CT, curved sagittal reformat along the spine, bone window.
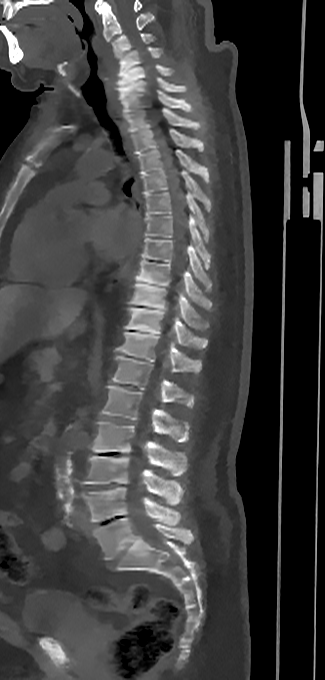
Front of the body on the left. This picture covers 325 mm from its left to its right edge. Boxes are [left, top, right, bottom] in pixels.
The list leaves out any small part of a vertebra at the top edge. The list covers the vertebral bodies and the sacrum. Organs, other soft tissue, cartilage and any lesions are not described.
[{"structure": "C2", "location": "[102, 0, 122, 39] (cut by the top edge)"}, {"structure": "C3", "location": "[113, 34, 130, 53]"}, {"structure": "C4", "location": "[120, 50, 139, 67]"}, {"structure": "C5", "location": "[120, 66, 142, 81]"}, {"structure": "C6", "location": "[126, 80, 144, 93]"}, {"structure": "C7", "location": "[123, 94, 144, 111]"}, {"structure": "T1", "location": "[128, 110, 148, 129]"}, {"structure": "T2", "location": "[134, 129, 155, 149]"}, {"structure": "T3", "location": "[140, 150, 161, 169]"}, {"structure": "T4", "location": "[143, 172, 167, 189]"}, {"structure": "T5", "location": "[146, 192, 170, 212]"}, {"structure": "T6", "location": "[146, 214, 172, 235]"}, {"structure": "T7", "location": "[143, 238, 172, 259]"}, {"structure": "T8", "location": "[140, 260, 170, 283]"}, {"structure": "T9", "location": "[134, 282, 165, 307]"}, {"structure": "T10", "location": "[131, 306, 162, 331]"}, {"structure": "T11", "location": "[123, 330, 156, 357]"}, {"structure": "T12", "location": "[115, 356, 152, 385]"}, {"structure": "L1", "location": "[104, 386, 141, 417]"}, {"structure": "L2", "location": "[95, 420, 134, 451]"}, {"structure": "L3", "location": "[87, 455, 128, 483]"}, {"structure": "L4", "location": "[86, 486, 127, 519]"}, {"structure": "L5", "location": "[95, 518, 133, 557]"}, {"structure": "sacrum and coccyx", "location": "[115, 536, 201, 669]"}]